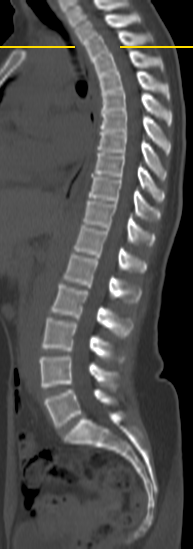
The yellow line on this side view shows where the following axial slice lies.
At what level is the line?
The line crosses the T3 vertebral body.
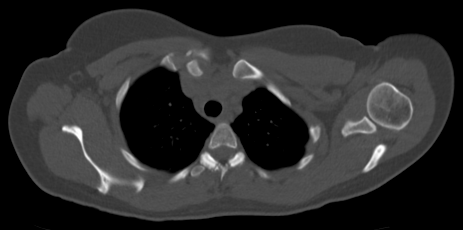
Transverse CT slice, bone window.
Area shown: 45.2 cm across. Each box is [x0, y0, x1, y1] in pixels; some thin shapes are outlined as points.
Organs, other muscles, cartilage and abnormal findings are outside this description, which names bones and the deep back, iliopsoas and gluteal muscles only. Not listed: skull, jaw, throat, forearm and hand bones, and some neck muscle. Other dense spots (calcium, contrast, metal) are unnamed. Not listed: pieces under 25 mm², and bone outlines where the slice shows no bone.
Anatomy:
T3 vertebra: [209, 124, 236, 148] and [205, 158, 242, 178]
Part of T4: [191, 162, 205, 175] and [205, 153, 214, 160] and [229, 153, 239, 161]
Left 1st rib: [268, 84, 290, 106]
Left 2nd rib: [309, 126, 319, 141]
Left 3rd rib: [297, 155, 313, 168]
Left 4th rib: [257, 170, 265, 177]
Right 1st rib: [160, 53, 176, 69]
Right 2nd rib: [115, 79, 128, 108]
Right 3rd rib: [121, 149, 145, 169]
Right 4th rib: [171, 167, 193, 180]
Sternum: [191, 50, 209, 61]
Left clavicle: [233, 59, 263, 78]
Right clavicle: [186, 59, 202, 76]
Left humerus: [366, 82, 412, 130]
Left scapula: [342, 115, 377, 135] and [363, 144, 387, 171]
Right scapula: outline 65,124 80,127 86,152 101,167 120,179 143,175 140,192 134,194 134,188 123,185 114,185 106,193 100,192 95,187 99,181 96,170 85,158 78,140 62,130
Left deep back muscles: [226, 167, 254, 192]
Right deep back muscles: [191, 170, 216, 194]